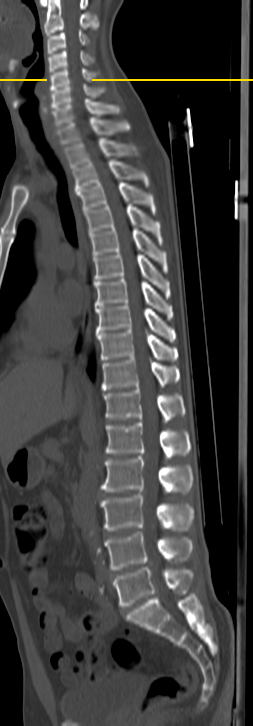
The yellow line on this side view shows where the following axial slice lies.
The line runs through the body of C5.
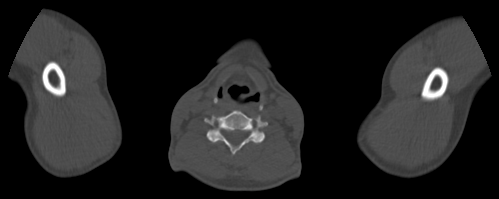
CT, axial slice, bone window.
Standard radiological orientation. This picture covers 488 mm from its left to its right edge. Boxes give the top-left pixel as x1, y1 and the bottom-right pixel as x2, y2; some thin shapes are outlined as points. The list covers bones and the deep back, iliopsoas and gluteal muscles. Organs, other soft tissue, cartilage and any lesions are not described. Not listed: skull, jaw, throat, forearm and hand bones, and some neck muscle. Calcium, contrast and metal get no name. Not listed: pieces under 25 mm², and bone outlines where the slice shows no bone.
[{"structure": "C5 vertebra", "location": "outline 233,110 252,118 252,128 220,128 220,134 230,144 240,144 256,130 265,135 260,141 246,141 234,154 225,141 207,138 207,132 217,129 220,122 215,120 210,125 204,121 212,115 216,118 228,115 and x1=255 y1=116 x2=268 y2=126"}, {"structure": "left humerus", "location": "x1=421 y1=67 x2=448 y2=101"}, {"structure": "right humerus", "location": "x1=42 y1=61 x2=66 y2=97"}]